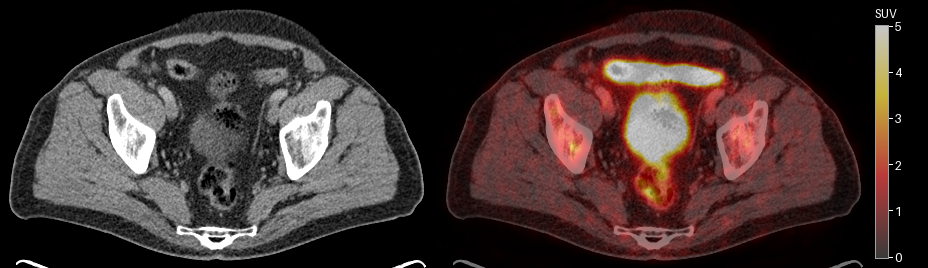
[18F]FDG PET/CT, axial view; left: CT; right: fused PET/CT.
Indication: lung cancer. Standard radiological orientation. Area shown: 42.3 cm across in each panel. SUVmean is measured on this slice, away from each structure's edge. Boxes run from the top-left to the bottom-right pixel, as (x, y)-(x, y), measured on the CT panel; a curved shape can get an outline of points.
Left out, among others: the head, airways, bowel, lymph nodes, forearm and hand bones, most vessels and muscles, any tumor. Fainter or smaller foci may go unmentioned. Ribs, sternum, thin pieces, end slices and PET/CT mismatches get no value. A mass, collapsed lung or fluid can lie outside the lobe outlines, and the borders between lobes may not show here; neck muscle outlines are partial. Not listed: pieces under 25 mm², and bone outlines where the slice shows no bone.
The slice passes through the pelvis.
Anatomy and uptake:
Bladder: (190, 115)-(213, 150); peak above the display maximum of SUV 5
Left external iliac artery: (270, 89)-(288, 102)
Right external iliac artery: (158, 86)-(173, 99)
Left external iliac vein: (266, 101)-(279, 124)
Right external iliac vein: (166, 100)-(177, 119)
Left gluteus maximus: outline (391, 169) (393, 190) (379, 201) (315, 217) (273, 239) (261, 236) (264, 226) (284, 209) (314, 195) (337, 194) (365, 185); mean SUV 0.6
Right gluteus maximus: outline (44, 165) (73, 180) (128, 195) (153, 208) (171, 225) (176, 236) (164, 239) (126, 217) (43, 196) (38, 190) (38, 178); mean SUV 0.6
Left gluteus medius: (309, 105)-(393, 190); mean SUV 0.6
Right gluteus medius: (44, 100)-(102, 179); mean SUV 0.7
Left gluteus minimus: outline (344, 103) (354, 105) (350, 139) (333, 164) (318, 171) (331, 147) (337, 130) (338, 109); mean SUV 0.6
Right gluteus minimus: outline (84, 97) (96, 100) (100, 127) (122, 164) (107, 159) (84, 131) (81, 125); mean SUV 0.6
Left iliopsoas muscle: (281, 78)-(342, 119); mean SUV 0.8
Right iliopsoas muscle: (97, 74)-(162, 125); mean SUV 0.7
Left iliac bone and acetabulum: (280, 100)-(330, 179); mean SUV 1.4
Right iliac bone: (107, 94)-(154, 173); mean SUV 1.7
Sacrum: (177, 226)-(256, 248); mean SUV 0.5
Increased uptake in or close to the bladder lies at (189, 94)-(249, 164); peak above the display maximum of SUV 5.
Further areas of uptake in the abdomen or pelvis: (169, 61)-(283, 85); peak above the display maximum of SUV 5.